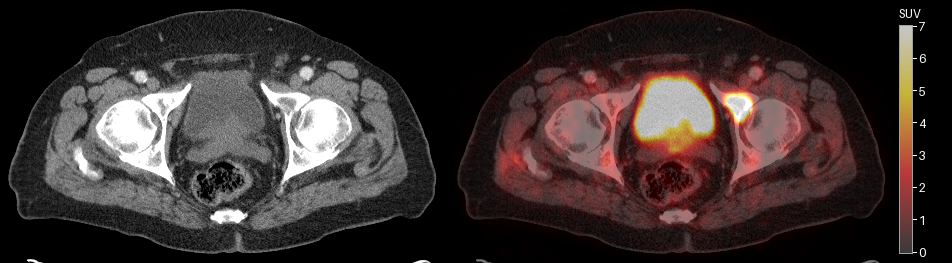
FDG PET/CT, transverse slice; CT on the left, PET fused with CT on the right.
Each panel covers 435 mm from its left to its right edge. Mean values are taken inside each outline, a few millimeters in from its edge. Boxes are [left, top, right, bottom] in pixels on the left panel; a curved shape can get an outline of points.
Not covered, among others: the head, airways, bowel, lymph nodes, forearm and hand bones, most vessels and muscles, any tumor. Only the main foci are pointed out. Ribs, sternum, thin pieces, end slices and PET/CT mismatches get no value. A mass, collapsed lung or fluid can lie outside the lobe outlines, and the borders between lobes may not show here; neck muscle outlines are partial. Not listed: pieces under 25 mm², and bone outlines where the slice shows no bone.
Pelvic level.
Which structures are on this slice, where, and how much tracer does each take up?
| Structure | Location | Uptake |
|---|---|---|
| bladder | [183, 71, 264, 139] | peak above the display maximum of SUV 7 |
| left femoral artery | [300, 66, 313, 79] | - |
| right femoral artery | [135, 70, 145, 82] | - |
| left femoral vein | [289, 73, 302, 88] | - |
| right femoral vein | [146, 77, 159, 89] | - |
| left gluteus maximus | outline 394,164 402,167 401,177 379,194 322,206 282,225 258,226 255,223 255,217 266,206 295,190 343,178 368,177 | mean SUV 0.6 |
| right gluteus maximus | outline 58,169 88,183 130,183 161,190 193,210 199,217 199,225 191,228 128,206 78,199 54,185 52,175 | mean SUV 0.7 |
| right gluteus medius | [54, 126, 80, 169] | mean SUV 1.5 |
| left gluteus minimus | [357, 133, 365, 146] | - |
| left iliopsoas muscle | [311, 73, 347, 96] | mean SUV 0.8 |
| right iliopsoas muscle | [101, 78, 136, 94] | mean SUV 1.0 |
| left pelvic bone around the acetabulum | outline 260,83 272,92 307,95 305,103 308,105 294,113 291,125 299,130 308,146 333,150 334,156 283,180 289,163 285,118 268,99 | mean SUV 1.5 away from the focus |
| right pelvic bone around the acetabulum | outline 189,83 190,89 179,105 171,110 165,126 164,159 171,180 121,159 123,153 144,147 152,126 158,122 155,112 141,105 141,98 152,93 177,92 | mean SUV 1.4 |
| coccyx or lowest sacrum | [212, 210, 244, 222] | mean SUV 0.8 |
| left femur | [295, 99, 352, 154] | mean SUV 0.8 |
| right femur | [96, 100, 156, 157] and [74, 147, 98, 177] | mean SUV 0.7 |
There is a focus of increased uptake in the left pelvic bone (peak above the display maximum of SUV 7), at [275, 93, 303, 122].